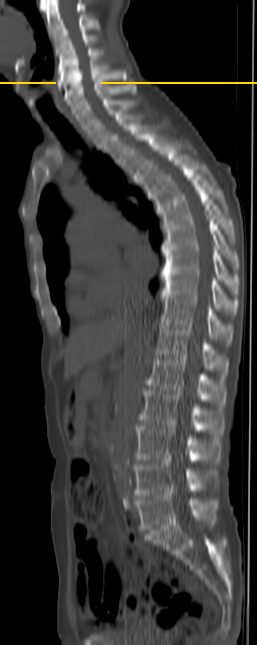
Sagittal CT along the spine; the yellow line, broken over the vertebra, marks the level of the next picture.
The slice is at C6.
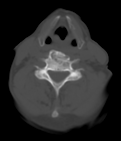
Transverse CT slice, bone window.
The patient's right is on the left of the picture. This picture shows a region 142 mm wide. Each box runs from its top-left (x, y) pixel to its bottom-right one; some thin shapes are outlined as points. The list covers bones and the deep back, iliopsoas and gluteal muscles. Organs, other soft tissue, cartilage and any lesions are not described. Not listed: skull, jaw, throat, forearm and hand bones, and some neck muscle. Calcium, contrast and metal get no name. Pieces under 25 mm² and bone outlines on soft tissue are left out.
C6 vertebra: (35, 51) to (82, 94). Part of C7 at (52, 111) to (57, 116). The left deep back muscles (part) are at (63, 89) to (79, 109). Right deep back muscles (part) at (35, 92) to (46, 104).